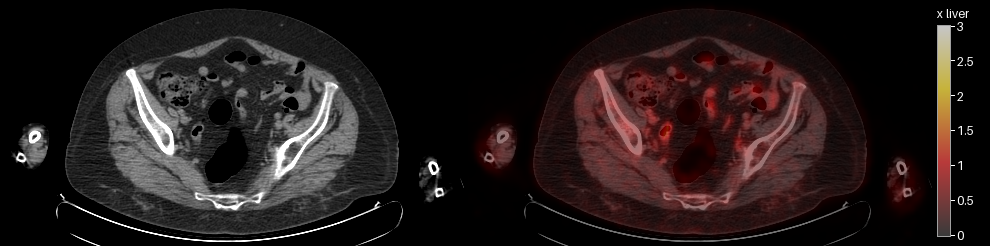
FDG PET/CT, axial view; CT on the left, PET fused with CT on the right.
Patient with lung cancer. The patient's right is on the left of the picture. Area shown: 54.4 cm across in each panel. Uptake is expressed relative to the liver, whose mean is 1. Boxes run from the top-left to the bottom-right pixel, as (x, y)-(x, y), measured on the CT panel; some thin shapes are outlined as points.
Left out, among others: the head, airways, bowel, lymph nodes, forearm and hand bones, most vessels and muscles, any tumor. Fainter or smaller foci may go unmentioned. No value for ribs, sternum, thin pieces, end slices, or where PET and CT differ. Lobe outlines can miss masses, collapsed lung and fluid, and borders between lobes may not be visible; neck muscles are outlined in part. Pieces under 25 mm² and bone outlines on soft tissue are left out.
Pelvic level.
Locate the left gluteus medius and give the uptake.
Outline (344, 102) (349, 104) (356, 116) (356, 134) (352, 147) (348, 151) (329, 153) (301, 165) (304, 156) (337, 127); mean uptake 0.2 times the liver's.
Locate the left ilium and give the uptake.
Outline (327, 82) (335, 84) (337, 88) (332, 95) (323, 128) (306, 144) (293, 166) (275, 177) (281, 147) (315, 122) (321, 111); mean uptake 0.4 times the liver's.
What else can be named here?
Right gluteus minimus: outline (125, 82) (130, 86) (136, 110) (154, 143) (144, 136) (127, 109) (123, 95)
Right gluteus maximus: outline (116, 143) (130, 147) (153, 166) (174, 176) (189, 190) (195, 202) (185, 205) (134, 183) (112, 158) (110, 148); mean uptake 0.3 times the liver's
Right ilium: outline (130, 69) (134, 71) (149, 107) (172, 134) (171, 154) (160, 148) (140, 115) (134, 88) (126, 74); mean uptake 0.6 times the liver's
Left external iliac artery: (274, 112)-(280, 118)
Right iliopsoas: (145, 90)-(177, 128); mean uptake 0.3 times the liver's
Right external iliac vein: (180, 115)-(188, 124)
Left external iliac vein: (274, 120)-(281, 128)
Right external iliac artery: (178, 110)-(183, 114)
Left gluteus minimus: outline (334, 103) (337, 104) (337, 116) (333, 126) (315, 143) (309, 145) (325, 126)
Left gluteus maximus: outline (331, 158) (340, 159) (342, 165) (327, 183) (274, 205) (264, 203) (267, 196) (294, 176); mean uptake 0.2 times the liver's
Sacrum: (195, 192)-(263, 209); mean uptake 0.5 times the liver's
Right gluteus medius: outline (113, 89) (121, 91) (122, 109) (130, 124) (161, 160) (146, 155) (133, 143) (113, 138) (108, 111) (108, 98); mean uptake 0.4 times the liver's
Left iliopsoas: (282, 105)-(319, 136); mean uptake 0.2 times the liver's